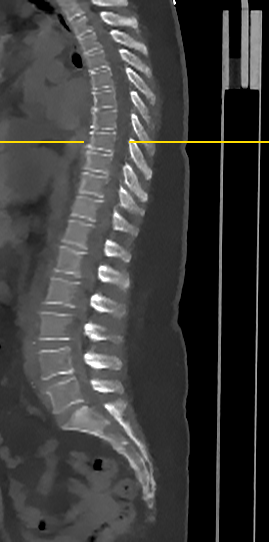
Sagittal CT along the spine; the yellow line, broken over the vertebra, marks the level of the next picture.
Level: T8.
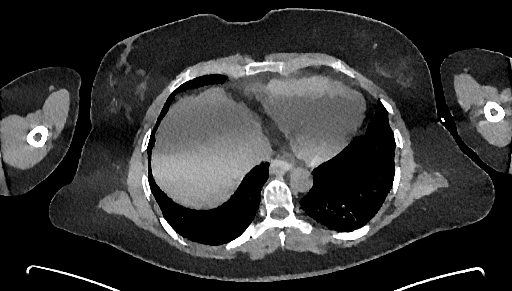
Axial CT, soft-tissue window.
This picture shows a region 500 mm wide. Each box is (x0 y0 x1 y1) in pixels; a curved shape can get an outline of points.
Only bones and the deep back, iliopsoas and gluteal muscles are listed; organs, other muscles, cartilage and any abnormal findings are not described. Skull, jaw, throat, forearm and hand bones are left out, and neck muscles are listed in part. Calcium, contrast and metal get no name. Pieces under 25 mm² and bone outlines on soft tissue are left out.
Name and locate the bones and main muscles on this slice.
[{"structure": "part of T7", "location": "(281 235 284 246)"}, {"structure": "T8 vertebra", "location": "(264 181 294 214) and (252 216 311 238)"}, {"structure": "left 4th rib", "location": "(332 60 353 76)"}, {"structure": "left 5th rib", "location": "(381 99 391 112)"}, {"structure": "left 6th rib", "location": "(394 130 402 147)"}, {"structure": "left 7th rib", "location": "(392 168 399 193)"}, {"structure": "left 8th rib", "location": "(331 227 368 240)"}, {"structure": "right 4th rib", "location": "(171 70 191 92)"}, {"structure": "right 5th rib", "location": "(141 130 150 150)"}, {"structure": "right 6th rib", "location": "(143 176 150 200)"}, {"structure": "right 7th rib", "location": "(161 219 187 244)"}, {"structure": "right 8th rib", "location": "(228 224 256 247)"}, {"structure": "sternum", "location": "(246 61 281 74)"}, {"structure": "left humerus", "location": "(485 101 506 122)"}, {"structure": "right humerus", "location": "(26 126 46 146)"}, {"structure": "left deep back muscles", "location": "(286 228 323 249)"}, {"structure": "right deep back muscles", "location": "(248 230 277 252)"}]